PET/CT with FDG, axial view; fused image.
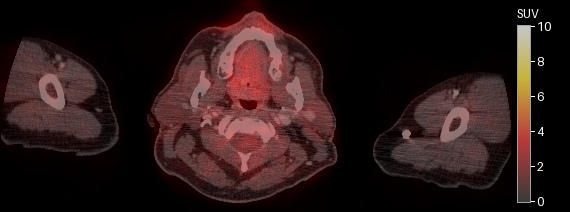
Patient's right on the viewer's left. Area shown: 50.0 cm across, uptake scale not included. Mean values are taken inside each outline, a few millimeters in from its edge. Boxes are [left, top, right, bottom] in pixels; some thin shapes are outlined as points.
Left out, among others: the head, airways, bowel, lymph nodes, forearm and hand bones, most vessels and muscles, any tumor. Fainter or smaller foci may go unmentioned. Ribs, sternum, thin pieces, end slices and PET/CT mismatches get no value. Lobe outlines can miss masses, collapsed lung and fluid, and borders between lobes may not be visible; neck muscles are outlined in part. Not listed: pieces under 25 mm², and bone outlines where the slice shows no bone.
Level of the upper cervical spine.
Left humerus [440, 107, 468, 141]: SUVmean about 1.1. Right humerus [39, 73, 64, 109]: SUVmean about 1.1. Cervical vertebrae (parts of two levels): [218, 116, 228, 132] and [224, 119, 271, 141] and [201, 120, 209, 125] and [239, 154, 249, 170].
There is a focus of increased uptake at the level of the upper neck, near the midline, in front of the spine (peak SUV 4.2 in this picture), at [231, 62, 257, 89]. Focal uptake at the level of the upper neck, left of the midline, in front of the spine, at [253, 87, 259, 95]: peak SUV 3.7 in this picture.